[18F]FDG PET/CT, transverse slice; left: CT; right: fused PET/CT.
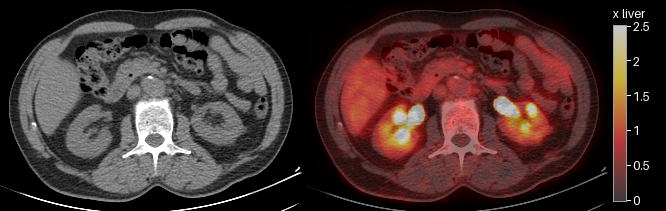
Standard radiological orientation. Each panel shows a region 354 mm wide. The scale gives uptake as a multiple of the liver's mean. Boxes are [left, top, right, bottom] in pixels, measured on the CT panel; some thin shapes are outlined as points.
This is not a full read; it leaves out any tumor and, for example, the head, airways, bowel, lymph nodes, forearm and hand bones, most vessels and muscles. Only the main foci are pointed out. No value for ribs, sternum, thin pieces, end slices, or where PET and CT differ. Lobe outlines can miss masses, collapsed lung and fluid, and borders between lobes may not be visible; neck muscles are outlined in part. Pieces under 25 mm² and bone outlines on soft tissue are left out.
Abdomen.
Left kidney [191, 101, 242, 144]: mean uptake 1.2 times the liver's. Right kidney [67, 104, 112, 157]: mean uptake 1.3 times the liver's. Liver, [35, 54, 81, 135], here 0.9 times the whole liver's mean. Pancreas [117, 58, 152, 76]: mean uptake 0.7 times the liver's. Aorta, [142, 77, 164, 95], mean uptake 0.7 times the liver's. Inferior vena cava: [127, 85, 140, 98]. The left deep back muscles are at [159, 154, 218, 186], mean uptake 0.3 times the liver's. Right deep back muscles [95, 156, 152, 190]: mean uptake 0.3 times the liver's. The left psoas is at [176, 115, 190, 143], mean uptake 0.3 times the liver's. Right psoas, [121, 118, 133, 145], mean uptake 0.3 times the liver's. The vertebra is at outline 152,104 162,105 167,110 172,123 172,143 189,151 169,154 162,150 157,154 155,166 153,154 149,151 123,156 139,142 136,113 143,106, mean uptake 0.8 times the liver's.
Increased uptake in or close to the left kidney lies at [188, 96, 212, 116], [216, 124, 221, 129] and [221, 104, 229, 114]; highest among them: peak above 2.5 times the liver's mean, the top of the scale. Increased uptake in or close to the right kidney lies at [88, 105, 118, 143]; peak above 2.5 times the liver's mean, the top of the scale.